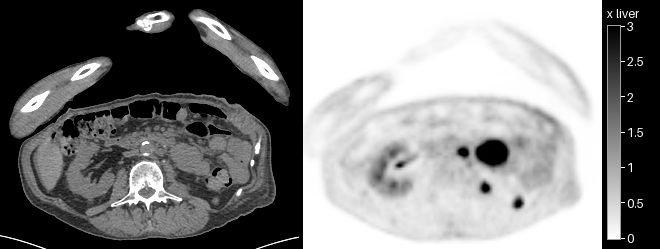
18F-FDG PET/CT, transverse slice; CT on the left, PET in inverted gray scale on the right.
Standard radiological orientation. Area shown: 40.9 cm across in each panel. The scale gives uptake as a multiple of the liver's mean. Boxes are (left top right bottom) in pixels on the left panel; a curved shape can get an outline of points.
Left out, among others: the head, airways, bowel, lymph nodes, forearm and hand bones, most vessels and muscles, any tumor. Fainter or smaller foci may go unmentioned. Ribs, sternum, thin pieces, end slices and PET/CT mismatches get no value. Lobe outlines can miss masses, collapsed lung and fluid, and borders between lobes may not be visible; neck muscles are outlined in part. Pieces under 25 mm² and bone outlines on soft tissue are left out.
Abdomen.
[{"structure": "right kidney", "location": "(67 147 113 198)"}, {"structure": "liver", "location": "(35 134 64 190)"}, {"structure": "pancreas", "location": "(124 134 134 138)"}, {"structure": "aorta", "location": "(140 143 153 155)", "uptake": "mean uptake 0.9 times the liver's"}, {"structure": "inferior vena cava", "location": "(123 149 138 157)"}, {"structure": "left deep back muscles", "location": "(154 201 205 233)", "uptake": "mean uptake 0.4 times the liver's"}, {"structure": "right deep back muscles", "location": "(93 207 146 234)", "uptake": "mean uptake 0.3 times the liver's"}, {"structure": "left psoas", "location": "(165 165 185 193)", "uptake": "mean uptake 0.7 times the liver's away from the focus"}, {"structure": "right psoas", "location": "(113 170 125 197)", "uptake": "mean uptake 0.3 times the liver's"}, {"structure": "vertebra", "location": "outline 146,161 153,162 162,173 163,189 181,200 171,198 166,198 165,202 153,200 148,203 148,208 142,200 136,203 124,202 112,205 129,193 131,171 137,164", "uptake": "mean uptake 0.6 times the liver's"}, {"structure": "left ribs", "location": "(251 160 253 165) and (237 189 240 194)"}]
Increased uptake in or close to the right kidney lies at (74 175 77 178) and (93 162 100 167); brightest of these: peak above 3 times the liver's mean, the top of the scale.
Focal uptake at the edge of the left psoas, at (178 182 186 192): peak above 3 times the liver's mean, the top of the scale.
There is increased uptake outside the named organs at (172 140 205 166), (154 147 165 157) and (211 198 219 207) (brightest of these: peak above 3 times the liver's mean, the top of the scale).